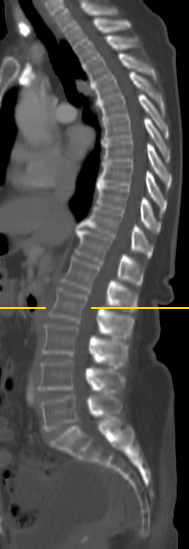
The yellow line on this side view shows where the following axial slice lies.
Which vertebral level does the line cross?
The line crosses the L2 vertebral body.
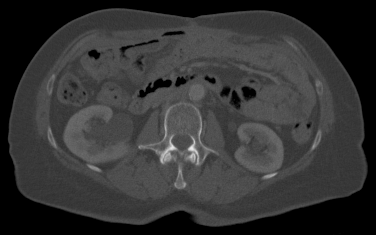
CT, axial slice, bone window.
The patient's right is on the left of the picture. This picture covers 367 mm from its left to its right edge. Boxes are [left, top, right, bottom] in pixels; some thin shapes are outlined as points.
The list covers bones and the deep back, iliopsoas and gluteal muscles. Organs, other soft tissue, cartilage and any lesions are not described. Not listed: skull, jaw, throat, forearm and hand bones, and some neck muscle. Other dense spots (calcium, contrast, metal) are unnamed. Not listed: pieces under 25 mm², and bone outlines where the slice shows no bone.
The part of L1 is at [175, 168, 184, 188] and [185, 154, 195, 162] and [164, 152, 171, 160]. L2 vertebra: outline 176,103 191,103 200,111 200,142 218,154 212,151 201,164 196,164 198,155 195,151 185,150 181,154 177,150 168,150 164,162 161,162 161,155 151,148 139,148 139,144 158,143 164,137 165,111. Left 10th rib at [316, 81, 321, 93]. Left 11th rib: [312, 129, 320, 148]. The left 12th rib is at [264, 172, 277, 177]. The right 10th rib is at [47, 75, 54, 93]. Right 11th rib at [47, 126, 55, 147]. Right 12th rib at [87, 165, 100, 171]. Left deep back muscles: [188, 158, 249, 200]. The right deep back muscles are at [112, 155, 172, 196]. Left psoas: [205, 112, 223, 147]. Right psoas: [141, 114, 157, 142].